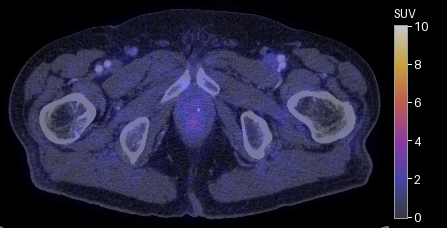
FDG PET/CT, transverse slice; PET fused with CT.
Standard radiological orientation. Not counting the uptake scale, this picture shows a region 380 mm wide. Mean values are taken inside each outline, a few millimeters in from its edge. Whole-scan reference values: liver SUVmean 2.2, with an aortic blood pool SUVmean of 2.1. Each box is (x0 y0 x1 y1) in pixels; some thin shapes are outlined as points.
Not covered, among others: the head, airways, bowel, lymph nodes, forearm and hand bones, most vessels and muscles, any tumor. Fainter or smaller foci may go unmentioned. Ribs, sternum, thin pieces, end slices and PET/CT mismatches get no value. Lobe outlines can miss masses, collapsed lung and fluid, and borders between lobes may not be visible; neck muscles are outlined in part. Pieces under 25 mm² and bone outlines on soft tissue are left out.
Pelvis.
On this slice:
Left gluteus maximus: (211 147 347 200); SUVmean about 0.8
Right gluteus maximus: (42 149 173 202); SUVmean about 0.7
Left iliopsoas: (290 69 315 88); SUVmean about 0.9
Right iliopsoas: (77 83 98 97)
Left ischium: (240 110 272 159); SUVmean about 1.0
Left pubic bone: (196 66 219 96); SUVmean about 1.4
Right ischium: (120 117 149 162); SUVmean about 1.0
Right pubic bone: outline 187,69 190,80 186,88 166,102 160,102 168,87 175,83; SUVmean about 1.5
Left femur: (287 90 354 142); SUVmean about 0.6
Right femur: (39 93 95 144); SUVmean about 0.7